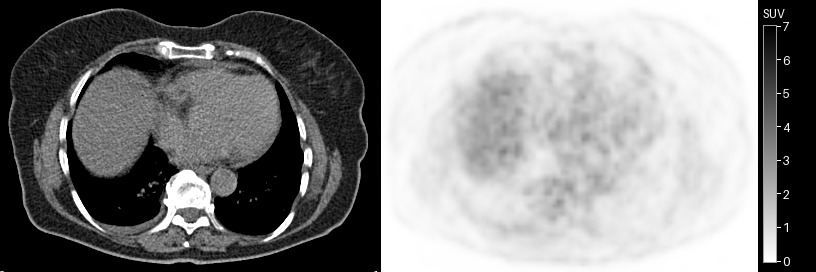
18F-FDG PET/CT, axial slice; CT on the left, PET in inverted gray scale on the right.
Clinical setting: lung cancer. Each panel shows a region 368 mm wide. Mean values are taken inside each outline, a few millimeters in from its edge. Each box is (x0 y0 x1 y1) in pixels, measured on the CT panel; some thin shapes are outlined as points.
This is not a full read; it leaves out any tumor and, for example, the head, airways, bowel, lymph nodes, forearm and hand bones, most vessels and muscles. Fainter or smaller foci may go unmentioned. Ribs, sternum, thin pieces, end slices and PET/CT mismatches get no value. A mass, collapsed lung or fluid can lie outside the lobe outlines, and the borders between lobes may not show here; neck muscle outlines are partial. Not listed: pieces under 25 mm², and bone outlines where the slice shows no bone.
Lower chest and upper abdomen.
Liver, (72 68 153 175), SUVmean 2.3. Left lower lobe (215 149 302 233): SUVmean 0.6. Right lower lobe outline 68,126 75,158 89,178 98,182 111,183 127,176 150,141 151,146 162,152 163,165 176,171 165,172 158,168 146,187 141,186 134,193 135,198 142,199 156,194 151,209 158,207 151,217 136,223 131,219 127,224 118,224 102,221 88,211 71,176 66,136 and (147 186 159 192): SUVmean 0.7. Right middle lobe: (103 52 157 70). Left upper lobe: (268 83 299 151). Myocardium, outline 243,76 261,76 270,83 278,106 278,121 270,141 259,153 250,158 235,158 232,151 253,145 262,135 268,121 265,89 257,82 245,82 228,94 219,110 205,109 223,86, SUVmean 1.4. The left atrium is at (175 131 230 161), SUVmean 1.8. Right atrium, (155 106 182 147), SUVmean 2.0. Left ventricle, (202 83 267 150), SUVmean 1.5. The right ventricle is at (165 68 237 110), SUVmean 1.5. The aorta is at (211 168 236 196), SUVmean 1.9. Left deep back muscles (194 229 230 247): SUVmean 0.7. Right deep back muscles, (148 228 184 245), SUVmean 1.1. Sternum: (169 43 208 58). The vertebrae (parts of two levels) are at (177 171 199 179) and (166 177 210 210) and (172 219 208 233). Right ribs: (71 72 88 105) and (60 119 67 141) and (60 151 68 173) and (74 192 102 230) and (154 205 174 230). Left ribs: (257 57 270 71) and (297 119 305 139) and (305 149 311 167) and (300 174 307 196) and (208 205 218 227) and (263 214 291 241).